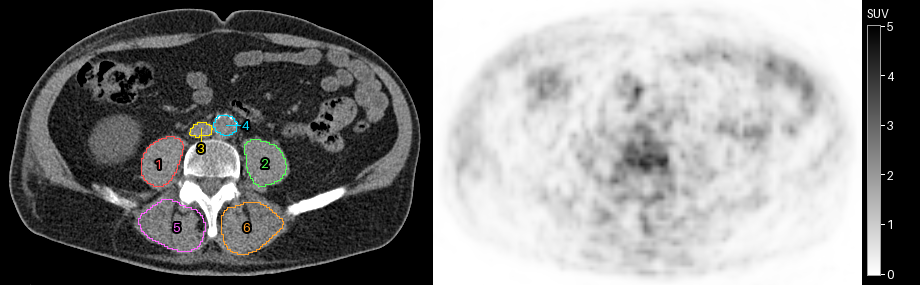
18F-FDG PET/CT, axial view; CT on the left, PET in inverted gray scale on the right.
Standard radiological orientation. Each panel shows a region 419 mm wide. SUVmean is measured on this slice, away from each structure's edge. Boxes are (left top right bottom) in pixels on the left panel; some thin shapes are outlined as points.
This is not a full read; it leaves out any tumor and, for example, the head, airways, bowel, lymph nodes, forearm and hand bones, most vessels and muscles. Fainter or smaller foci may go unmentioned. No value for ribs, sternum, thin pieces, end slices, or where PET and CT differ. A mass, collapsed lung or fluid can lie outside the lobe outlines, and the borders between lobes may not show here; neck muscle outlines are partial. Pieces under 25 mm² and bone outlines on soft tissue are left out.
Level of the iliac crests.
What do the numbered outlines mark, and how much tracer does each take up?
1: right psoas, SUVmean about 1.1
2: left psoas, SUVmean about 1.1
3: inferior vena cava, SUVmean about 2.0
4: aorta, SUVmean about 1.2
5: right deep back muscles, SUVmean about 1.0
6: left deep back muscles, SUVmean about 1.0
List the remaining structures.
Left ilium: outline 338,187 345,187 345,192 329,203 299,214 287,214 289,205; SUVmean about 1.0
Right ilium: (101 188 134 206)
Vertebrae (parts of two levels): (184 139 239 177) and (180 182 188 200) and outline 190,185 196,185 209,199 221,188 231,187 234,197 224,200 216,213 216,234 207,232 209,221 200,204 196,200 187,203 and (233 188 239 195); SUVmean about 2.8